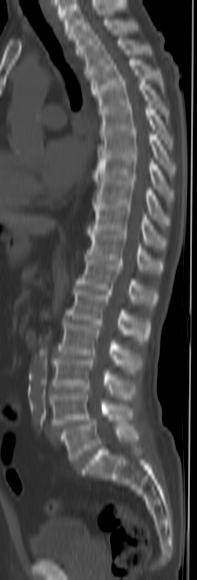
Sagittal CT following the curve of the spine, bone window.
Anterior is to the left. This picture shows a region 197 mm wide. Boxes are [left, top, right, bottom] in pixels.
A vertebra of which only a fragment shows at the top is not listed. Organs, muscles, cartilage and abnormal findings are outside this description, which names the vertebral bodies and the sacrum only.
The vertebral bodies shown are:
C7: [57, 0, 74, 14] (only partly shown)
T1: [64, 10, 83, 30]
T2: [72, 25, 95, 46]
T3: [82, 45, 107, 69]
T4: [91, 65, 120, 89]
T5: [98, 85, 128, 109]
T6: [102, 105, 133, 129]
T7: [103, 130, 136, 154]
T8: [101, 155, 136, 179]
T9: [97, 180, 133, 204]
T10: [96, 205, 129, 229]
T11: [90, 235, 123, 259]
T12: [84, 263, 120, 289]
L1: [73, 290, 107, 324]
L2: [62, 325, 97, 354]
L3: [55, 360, 92, 384]
L4: [50, 395, 88, 424]
L5: [64, 423, 99, 459]
Sacrum and coccyx: [82, 445, 171, 564]